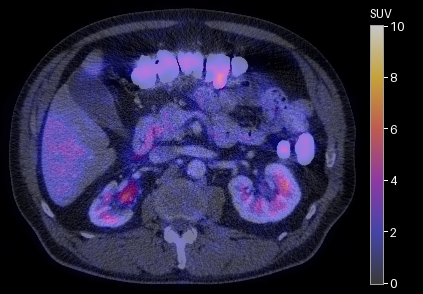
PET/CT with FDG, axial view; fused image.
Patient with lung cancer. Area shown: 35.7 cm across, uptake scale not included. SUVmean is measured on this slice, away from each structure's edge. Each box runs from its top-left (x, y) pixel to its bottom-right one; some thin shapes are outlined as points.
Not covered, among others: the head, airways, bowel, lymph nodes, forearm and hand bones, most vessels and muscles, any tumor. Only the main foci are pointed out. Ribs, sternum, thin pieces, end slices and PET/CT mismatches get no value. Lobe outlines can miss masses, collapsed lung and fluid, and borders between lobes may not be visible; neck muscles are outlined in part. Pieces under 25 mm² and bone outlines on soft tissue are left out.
Abdominal level.
Anatomy and uptake:
- Gallbladder: (67, 70) to (123, 134); mean SUV 1.0
- Left kidney: (227, 163) to (300, 222); mean SUV 2.9
- Right kidney: (89, 183) to (133, 226); mean SUV 2.8
- Liver: (41, 84) to (116, 205) and (81, 49) to (102, 75); mean SUV 1.9
- Pancreas: (152, 103) to (183, 140); mean SUV 2.2
- Aorta: (187, 159) to (205, 177); mean SUV 1.7
- IVC: (149, 146) to (176, 162); mean SUV 1.9
- Left paraspinal muscles: (189, 235) to (271, 272); mean SUV 0.6
- Right paraspinal muscles: (84, 238) to (174, 271); mean SUV 0.5
- Left psoas muscle: (209, 187) to (222, 222); mean SUV 0.5
- Right psoas muscle: (141, 196) to (153, 223)
- Vertebrae (parts of two levels): (164, 227) to (169, 240) and (192, 229) to (196, 237) and (167, 230) to (193, 268)
- Right ribs: (41, 201) to (52, 215) and (81, 233) to (92, 237)
- Left ribs: (326, 155) to (334, 166) and (307, 206) to (314, 219)
On PET there is increased uptake at (279, 178) to (288, 193), in or next to the left kidney (SUV up to 5.1 here). On PET there is increased uptake at (120, 186) to (135, 201), in or next to the right kidney (SUV up to 5.3 here).
There is increased uptake outside the named organs at (216, 72) to (224, 84) (SUV up to 5.4 here).